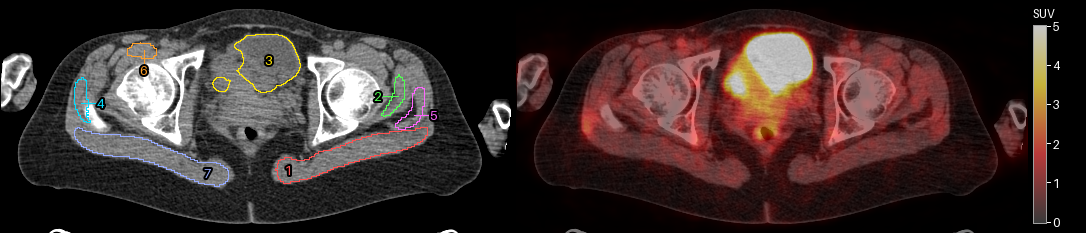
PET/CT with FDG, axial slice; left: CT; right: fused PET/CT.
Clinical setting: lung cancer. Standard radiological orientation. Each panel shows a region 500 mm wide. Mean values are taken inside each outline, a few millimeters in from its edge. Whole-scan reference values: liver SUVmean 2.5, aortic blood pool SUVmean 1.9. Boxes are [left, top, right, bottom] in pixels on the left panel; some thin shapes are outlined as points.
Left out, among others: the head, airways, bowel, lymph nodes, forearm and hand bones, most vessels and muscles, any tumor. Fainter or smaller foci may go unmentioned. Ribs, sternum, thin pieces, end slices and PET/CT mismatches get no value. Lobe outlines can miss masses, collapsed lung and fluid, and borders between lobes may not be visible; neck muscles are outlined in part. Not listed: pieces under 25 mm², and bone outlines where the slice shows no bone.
The slice passes through the pelvis.
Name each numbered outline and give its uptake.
1: left gluteus maximus, SUVmean about 0.8
2: left gluteus minimus, SUVmean about 1.1
3: urinary bladder, peak over SUV 5, where the scale ends
4: right gluteus medius, SUVmean about 1.0
5: left gluteus medius
6: right iliopsoas, SUVmean about 0.9
7: right gluteus maximus, SUVmean about 0.8
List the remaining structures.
Right femoral artery: [160, 39, 168, 46]
Left femoral vein: [323, 43, 333, 55]
Right femoral vein: [169, 42, 179, 49]
Left iliopsoas: [341, 43, 377, 64]; SUVmean about 0.9
Left hip bone around the acetabulum: [308, 56, 357, 144]; SUVmean about 1.0
Right hip bone around the acetabulum: outline 198,50 203,50 202,62 183,80 177,116 180,141 177,144 144,126 141,119 159,111 171,96 172,82 161,62; SUVmean about 0.9
Left femur: [327, 68, 379, 120]; SUVmean about 0.7
Right femur: [115, 63, 174, 116] and [84, 102, 105, 130]; SUVmean about 0.6